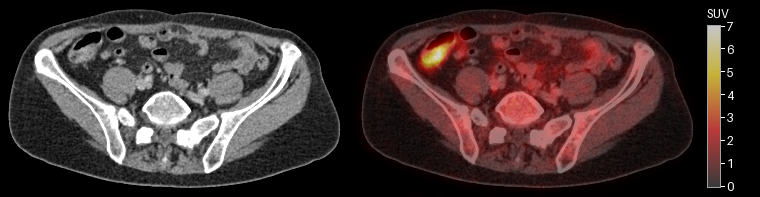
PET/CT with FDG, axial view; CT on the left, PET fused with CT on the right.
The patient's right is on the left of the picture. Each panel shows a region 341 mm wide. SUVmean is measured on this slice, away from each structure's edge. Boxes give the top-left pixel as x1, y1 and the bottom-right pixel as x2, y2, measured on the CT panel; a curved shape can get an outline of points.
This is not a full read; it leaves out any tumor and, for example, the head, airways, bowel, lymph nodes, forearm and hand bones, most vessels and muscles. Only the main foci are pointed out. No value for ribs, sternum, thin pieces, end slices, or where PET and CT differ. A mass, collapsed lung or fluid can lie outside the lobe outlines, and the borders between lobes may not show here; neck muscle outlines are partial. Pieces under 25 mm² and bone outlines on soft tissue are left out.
Pelvis.
Structures:
- Left iliac artery: x1=200 y1=88 x2=208 y2=95
- Right iliac artery: x1=144 y1=75 x2=151 y2=81
- Left iliac vein: x1=187 y1=91 x2=205 y2=103
- Right iliac vein: x1=137 y1=78 x2=148 y2=90
- Left deep back muscles: x1=170 y1=152 x2=199 y2=174; SUVmean about 0.8
- Right deep back muscles: x1=127 y1=145 x2=159 y2=171; SUVmean about 0.8
- Left gluteus maximus: x1=234 y1=144 x2=262 y2=158
- Right gluteus maximus: x1=86 y1=141 x2=99 y2=149
- Left gluteus medius: outline 300,71 305,73 308,86 299,109 253,143 230,152 230,144 244,122 283,95; SUVmean about 0.9
- Right gluteus medius: outline 41,76 62,85 88,108 102,128 103,141 98,141 64,114 41,83; SUVmean about 1.0
- Left psoas: x1=207 y1=73 x2=242 y2=101; SUVmean about 1.3
- Left iliacus: outline 277,67 279,70 276,77 265,94 245,106 232,109 235,102 263,84
- Right psoas: x1=103 y1=67 x2=136 y2=100; SUVmean about 1.3
- Right iliacus: x1=78 y1=85 x2=100 y2=98
- Left ilium: outline 284,42 293,44 300,51 285,83 273,97 252,110 237,125 226,144 222,163 213,171 204,171 203,158 218,135 223,121 221,115 248,107 272,86 283,60 281,45; SUVmean about 1.6
- Right ilium: outline 41,48 51,50 57,66 75,87 101,104 114,108 113,115 125,147 122,163 107,152 106,135 93,111 65,84 37,69 35,56; SUVmean about 1.6
- Sacrum: x1=178 y1=116 x2=219 y2=147 and x1=118 y1=108 x2=134 y2=127 and x1=137 y1=127 x2=151 y2=138; SUVmean about 1.6
- Vertebra: x1=143 y1=91 x2=189 y2=123 and x1=143 y1=136 x2=149 y2=141 and x1=177 y1=139 x2=185 y2=144; SUVmean about 2.4
Further areas of uptake in the abdomen or pelvis: x1=70 y1=46 x2=92 y2=65; peak over SUV 7, where the scale ends.